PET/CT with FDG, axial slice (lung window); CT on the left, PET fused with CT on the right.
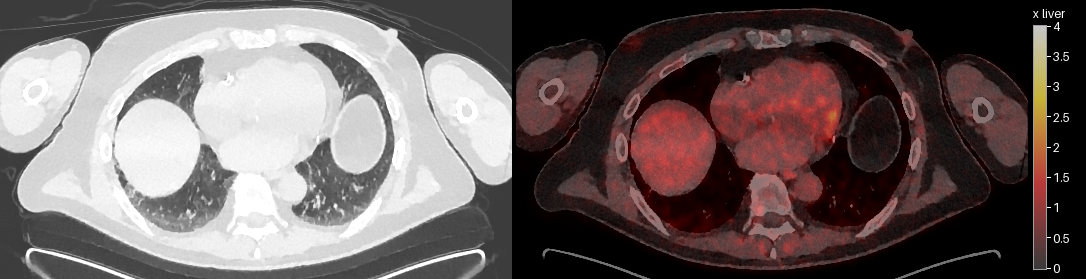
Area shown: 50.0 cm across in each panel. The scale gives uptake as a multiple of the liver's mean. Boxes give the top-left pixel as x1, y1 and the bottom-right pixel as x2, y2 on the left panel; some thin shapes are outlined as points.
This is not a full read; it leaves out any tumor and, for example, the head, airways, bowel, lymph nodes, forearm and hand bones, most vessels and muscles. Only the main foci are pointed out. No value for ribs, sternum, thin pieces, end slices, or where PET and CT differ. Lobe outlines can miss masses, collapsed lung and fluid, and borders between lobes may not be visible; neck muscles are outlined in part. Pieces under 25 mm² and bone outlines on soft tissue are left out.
Lower chest and upper abdomen.
Outlined structures:
Liver: x1=115 y1=99 x2=198 y2=197; here 1.0 times the whole liver's mean
Left lower lobe: outline 376,92 383,93 395,138 392,163 386,178 369,206 349,223 341,226 305,223 292,211 293,205 298,204 307,192 307,182 296,171 296,166 315,151 322,139 329,139 335,165 353,175 374,169 384,155 388,126 373,94; mean uptake 0.3 times the liver's
Right lower lobe: x1=116 y1=146 x2=235 y2=232; mean uptake 0.3 times the liver's
Right middle lobe: x1=118 y1=55 x2=201 y2=122; mean uptake 0.1 times the liver's
Left upper lobe: outline 304,43 327,44 352,56 374,76 381,91 361,92 344,100 342,87 330,67 314,52 302,48; mean uptake 0.1 times the liver's
Myocardium: outline 300,60 314,62 322,70 328,88 322,123 316,132 303,139 300,134 314,116 320,96 317,77 310,69 298,69 279,95 258,103 277,77; mean uptake 1.1 times the liver's
Left atrium: x1=221 y1=122 x2=294 y2=169; mean uptake 0.8 times the liver's
Right atrium: x1=195 y1=80 x2=243 y2=138; mean uptake 0.8 times the liver's
Left ventricle: x1=255 y1=68 x2=319 y2=138; mean uptake 0.9 times the liver's
Right ventricle: x1=232 y1=57 x2=293 y2=104; mean uptake 0.7 times the liver's
Aorta: x1=278 y1=172 x2=306 y2=201; mean uptake 0.8 times the liver's
Left deep back muscles: x1=263 y1=233 x2=311 y2=255; mean uptake 0.6 times the liver's
Right deep back muscles: x1=206 y1=236 x2=253 y2=256; mean uptake 0.6 times the liver's
Left humerus: x1=456 y1=96 x2=478 y2=123; mean uptake 0.2 times the liver's
Right humerus: x1=23 y1=78 x2=48 y2=105; mean uptake 0.4 times the liver's
Sternum: x1=238 y1=32 x2=270 y2=47
Vertebrae (parts of two levels): x1=233 y1=175 x2=274 y2=215 and x1=233 y1=225 x2=277 y2=240 and x1=255 y1=250 x2=260 y2=257; mean uptake 0.5 times the liver's
Right ribs: x1=144 y1=54 x2=174 y2=76 and x1=107 y1=94 x2=123 y2=118 and x1=100 y1=133 x2=111 y2=161 and outline 114,187 125,194 126,200 142,217 151,233 141,229 127,215 115,196 and x1=229 y1=212 x2=236 y2=226
Left ribs: x1=334 y1=40 x2=370 y2=66 and x1=386 y1=93 x2=399 y2=118 and x1=392 y1=137 x2=404 y2=167 and outline 378,197 380,197 379,206 367,223 351,235 341,236 and x1=274 y1=211 x2=283 y2=222